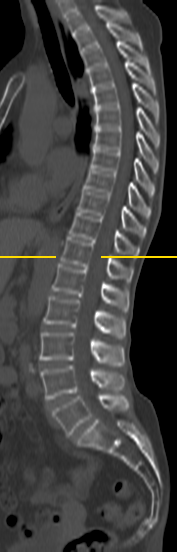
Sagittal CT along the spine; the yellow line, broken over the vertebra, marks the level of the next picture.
The line crosses the T12 vertebral body.
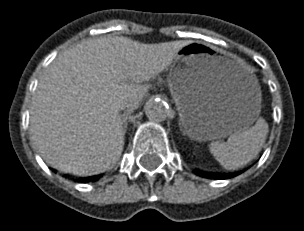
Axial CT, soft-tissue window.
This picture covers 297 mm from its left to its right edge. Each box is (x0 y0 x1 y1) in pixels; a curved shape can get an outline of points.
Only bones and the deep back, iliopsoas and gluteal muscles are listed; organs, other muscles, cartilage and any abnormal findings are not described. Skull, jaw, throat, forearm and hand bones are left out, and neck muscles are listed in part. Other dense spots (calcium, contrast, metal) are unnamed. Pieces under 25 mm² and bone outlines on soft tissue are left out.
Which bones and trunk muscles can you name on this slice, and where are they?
Labeled structures:
Part of T11: (149 194 155 201)
T12 vertebra: (127 123 174 181)
Left 7th rib: (255 56 265 67)
Left 8th rib: (269 80 276 92)
Left 9th rib: (273 106 280 122)
Left 10th rib: (257 149 269 167)
Left 11th rib: (209 180 228 185)
Left 12th rib: (172 154 180 168)
Right 7th rib: (43 53 54 65)
Right 8th rib: (30 80 35 90)
Right 9th rib: (23 113 28 128)
Right 10th rib: (36 156 49 175)
Right 11th rib: (76 185 92 190)
Right 12th rib: (120 154 130 171)
Left deep back muscles: (160 179 212 202)
Right deep back muscles: (92 179 145 201)